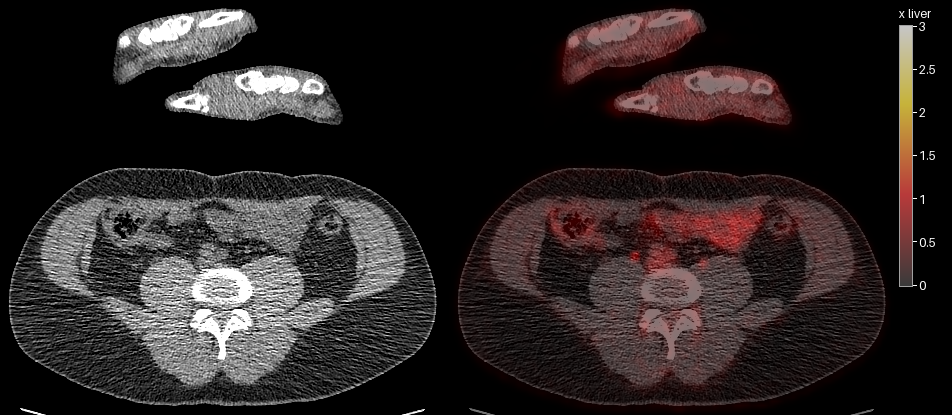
FDG PET/CT, axial slice; CT on the left, PET fused with CT on the right.
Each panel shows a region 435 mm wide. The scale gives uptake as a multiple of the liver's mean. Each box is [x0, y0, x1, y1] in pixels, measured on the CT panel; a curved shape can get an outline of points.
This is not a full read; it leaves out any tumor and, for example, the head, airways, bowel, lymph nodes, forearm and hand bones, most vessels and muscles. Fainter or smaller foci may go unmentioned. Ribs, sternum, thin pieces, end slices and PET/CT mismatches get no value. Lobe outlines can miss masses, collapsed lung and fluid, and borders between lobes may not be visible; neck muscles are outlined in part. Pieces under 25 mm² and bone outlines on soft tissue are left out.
Abdomen.
The left common iliac artery is at [218, 248, 227, 258]. Right common iliac artery: [198, 244, 215, 255]. The right common iliac vein is at [196, 256, 210, 267]. Left deep back muscles [230, 320, 295, 380]: mean uptake 0.2 times the liver's. The right deep back muscles are at [147, 322, 215, 381], mean uptake 0.1 times the liver's. The left psoas is at [247, 256, 300, 306], mean uptake 0.1 times the liver's. The right psoas is at [141, 257, 194, 309], mean uptake 0.1 times the liver's. Vertebrae (parts of two levels) at outline 222,268 238,271 246,277 252,291 246,299 243,301 239,299 241,290 235,284 235,279 213,272 and [193, 287, 200, 299] and [190, 308, 210, 327] and [233, 310, 250, 326] and outline 233,316 241,320 246,327 239,327 230,331 224,341 224,356 219,358 219,351 221,350 219,339 224,335 225,327 and [199, 317, 220, 336].